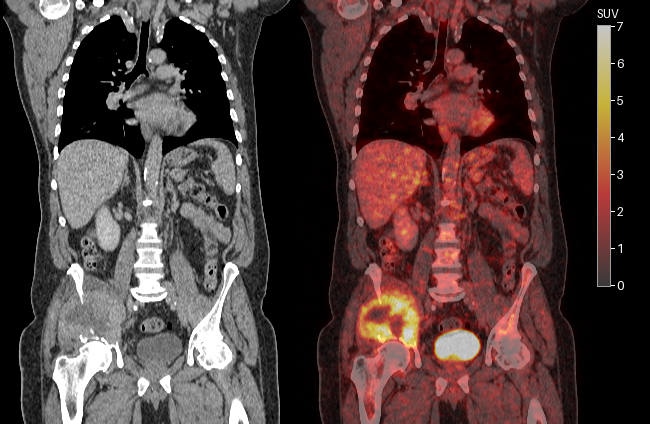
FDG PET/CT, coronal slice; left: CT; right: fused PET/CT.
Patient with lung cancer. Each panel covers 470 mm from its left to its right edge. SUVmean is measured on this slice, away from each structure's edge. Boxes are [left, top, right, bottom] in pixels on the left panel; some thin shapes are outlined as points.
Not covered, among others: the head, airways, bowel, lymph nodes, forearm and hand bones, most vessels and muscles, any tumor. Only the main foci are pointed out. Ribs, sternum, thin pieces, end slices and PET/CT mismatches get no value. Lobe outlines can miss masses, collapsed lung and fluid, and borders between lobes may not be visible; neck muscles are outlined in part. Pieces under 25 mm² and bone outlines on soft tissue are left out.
The plane lies in the middle of the trunk.
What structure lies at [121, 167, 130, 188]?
Right adrenal gland.
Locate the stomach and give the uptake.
At [167, 148, 196, 168]; SUVmean 2.2.
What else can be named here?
Sacrum: [137, 296, 161, 301]
Urinary bladder: [137, 332, 181, 361]; peak above SUV 7, the top of the scale
Left clavicle: [185, 0, 190, 1]
Right ilium and acetabulum: outline 90,330 94,334 101,334 102,332 116,338 122,360 121,367 117,365 117,356 110,354 101,346 96,346 95,344 93,346 85,346 80,336 84,336; SUVmean 1.8
Right iliopsoas: outline 128,233 133,235 133,264 131,266 130,280 123,295 122,314 120,314 115,305 115,296 111,292 107,294 103,288 101,290 98,286 92,286 87,290 84,286 84,278 86,274 92,274 99,280 109,281 112,279 121,244; SUVmean 1.2
Right middle lobe: [92, 96, 106, 106]
Right upper lobe: [65, 17, 135, 95]; SUVmean 0.3
Right gluteus minimus: [59, 338, 73, 354] and [66, 298, 73, 305]; SUVmean 1.4
Portal and splenic vein: [169, 171, 173, 175]
Left atrium: [135, 94, 175, 123]; SUVmean 1.6
Right lower lobe: [58, 94, 142, 157]; SUVmean 0.4
Left pubic bone: [159, 375, 170, 393]; SUVmean 1.6
Right gluteus medius: [42, 278, 73, 365]; SUVmean 1.0
Liver: [57, 139, 128, 228]; SUVmean 2.3 outside the focus
Right ribs: [100, 15, 109, 22] and [82, 26, 92, 33] and [73, 41, 79, 48] and [65, 58, 72, 65] and [63, 73, 67, 80] and [58, 88, 62, 98] and [57, 107, 62, 115] and [56, 124, 59, 134] and [53, 148, 57, 158] and [51, 180, 55, 188] and [59, 216, 64, 224]
Left upper lobe: [160, 19, 228, 110]; SUVmean 0.4
Left ribs: [179, 17, 189, 22] and [195, 26, 203, 31] and [209, 39, 216, 46] and [218, 54, 224, 63] and [220, 73, 227, 80] and [227, 90, 231, 98] and [230, 109, 236, 121] and [235, 131, 240, 142] and [237, 156, 240, 164] and [235, 184, 239, 192]
Left iliac vein: outline 162,280 169,281 172,285 172,290 187,317 186,325 182,325 179,320 176,304 166,299 167,293 160,282; SUVmean 1.3
Myocardium: [176, 109, 197, 132]; SUVmean 2.9
Spleen: [193, 139, 234, 194]; SUVmean 1.9
Aorta: [143, 135, 161, 196] and [148, 51, 165, 63]; SUVmean 1.7
Right humerus: [39, 0, 69, 20]; SUVmean 0.7
Right pubic bone: [138, 377, 148, 395]; SUVmean 1.6
Left lower lobe: [162, 103, 236, 153]; SUVmean 0.3
Right scapula: [76, 0, 83, 8]
Left adrenal gland: [166, 176, 175, 194]
Pulmonary artery: [157, 66, 170, 80] and [118, 88, 140, 98]; SUVmean 1.4
Left ilium and acetabulum: outline 227,263 236,266 237,273 224,295 222,307 219,311 217,329 222,339 207,340 198,350 195,348 191,353 192,363 190,365 187,359 188,341 194,328 203,320 220,297 224,282 223,270; SUVmean 2.0
Left femur: [197, 340, 231, 369] and [229, 400, 247, 423]; SUVmean 0.9
Left iliopsoas: [170, 251, 222, 324] and [220, 373, 228, 387]; SUVmean 1.0
Right femur: [52, 340, 111, 423]; SUVmean 1.2
Right ilium: [66, 263, 86, 303]; SUVmean 1.4
Left gluteus minimus: [221, 296, 241, 348]; SUVmean 1.0
Right iliac vein: [127, 298, 132, 310]
Right clavicle: [93, 0, 102, 7]
Left gluteus medius: [230, 278, 254, 344]; SUVmean 1.2
Pancreas: [173, 169, 184, 181]; SUVmean 2.8
Vertebrae (parts of four levels): [143, 201, 150, 203] and [139, 223, 158, 241] and [134, 248, 161, 265] and [132, 274, 162, 292]; SUVmean 2.3
Right kidney: [96, 206, 119, 250]; SUVmean 2.3
A focus of increased uptake lies over the liver, at [117, 180, 120, 183]; peak SUV 4.5 in this picture.
Further areas of uptake in the abdomen or pelvis: [72, 295, 120, 346], [68, 323, 94, 340], [64, 308, 69, 314] and [64, 330, 67, 335]; highest among them: peak above SUV 7, the top of the scale.